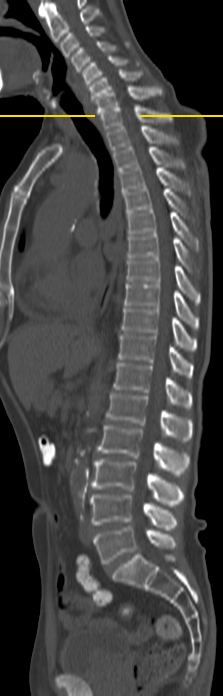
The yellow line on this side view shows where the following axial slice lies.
The line runs through the body of T1.
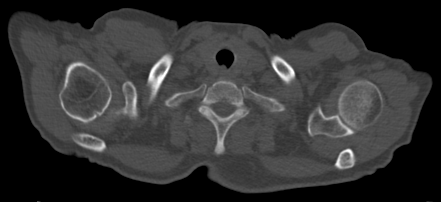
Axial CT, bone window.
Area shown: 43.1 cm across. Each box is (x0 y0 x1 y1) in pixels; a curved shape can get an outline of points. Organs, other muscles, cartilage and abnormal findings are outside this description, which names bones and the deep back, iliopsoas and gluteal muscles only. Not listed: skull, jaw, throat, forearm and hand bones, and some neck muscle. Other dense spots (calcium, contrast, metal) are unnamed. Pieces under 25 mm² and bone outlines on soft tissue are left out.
[{"structure": "T1 vertebra", "location": "(197 81 249 152)"}, {"structure": "left 1st rib", "location": "outline 243,88 256,95 274,98 284,109 281,111 270,111 260,100 252,95 246,95"}, {"structure": "right 1st rib", "location": "(165 86 204 106)"}, {"structure": "left clavicle", "location": "(269 54 294 83)"}, {"structure": "right clavicle", "location": "(149 52 173 98)"}, {"structure": "left humerus", "location": "(337 80 381 130)"}, {"structure": "right humerus", "location": "(59 62 112 123)"}, {"structure": "left scapula", "location": "(308 108 358 138) and (335 148 354 169)"}, {"structure": "right scapula", "location": "(104 82 139 123) and (73 133 105 152)"}, {"structure": "left deep back muscles", "location": "(228 122 255 151)"}, {"structure": "right deep back muscles", "location": "(187 119 213 146)"}]